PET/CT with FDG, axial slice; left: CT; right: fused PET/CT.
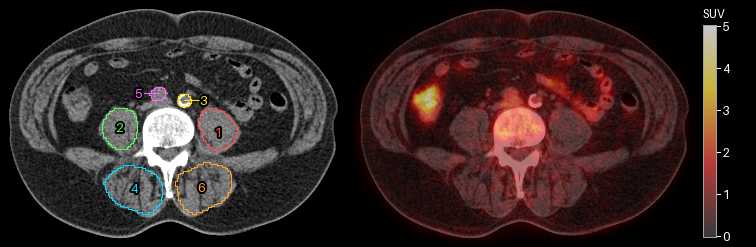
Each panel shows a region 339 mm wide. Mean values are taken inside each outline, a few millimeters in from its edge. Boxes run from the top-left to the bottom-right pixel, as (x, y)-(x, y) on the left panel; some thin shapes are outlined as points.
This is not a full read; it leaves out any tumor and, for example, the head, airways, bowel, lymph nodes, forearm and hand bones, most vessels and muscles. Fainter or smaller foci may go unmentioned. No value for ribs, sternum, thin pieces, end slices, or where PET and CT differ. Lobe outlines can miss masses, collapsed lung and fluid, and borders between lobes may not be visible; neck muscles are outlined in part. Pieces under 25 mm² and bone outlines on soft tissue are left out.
Abdominal level.
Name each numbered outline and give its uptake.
1: left psoas, SUVmean about 0.6
2: right psoas, SUVmean about 0.6
3: left common iliac artery
4: right deep back muscles, SUVmean about 0.6
5: right common iliac artery
6: left deep back muscles, SUVmean about 0.7
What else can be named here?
Left common iliac vein: (155, 99)-(171, 106)
Right common iliac vein: (142, 102)-(153, 109)
Vertebra: (135, 108)-(193, 197); SUVmean about 2.0
There is also increased uptake at (73, 91)-(82, 105) (peak SUV 4.9 in this picture), outside the named organs.